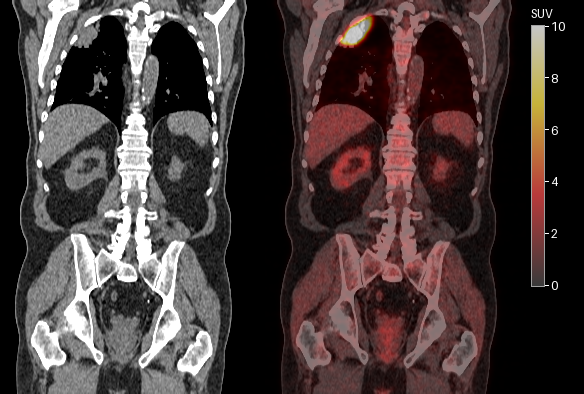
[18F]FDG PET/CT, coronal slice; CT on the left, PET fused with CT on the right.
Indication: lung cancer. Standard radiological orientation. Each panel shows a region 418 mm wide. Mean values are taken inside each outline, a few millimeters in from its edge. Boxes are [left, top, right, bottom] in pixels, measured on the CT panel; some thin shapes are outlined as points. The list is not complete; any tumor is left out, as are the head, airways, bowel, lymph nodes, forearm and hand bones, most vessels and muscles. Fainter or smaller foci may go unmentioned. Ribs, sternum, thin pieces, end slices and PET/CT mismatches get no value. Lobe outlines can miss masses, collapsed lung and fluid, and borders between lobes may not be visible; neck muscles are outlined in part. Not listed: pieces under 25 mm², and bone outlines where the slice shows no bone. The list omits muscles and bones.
The plane lies in the back part of the trunk.
On this slice:
- Left kidney: [168, 158, 183, 179]
- Right kidney: [64, 148, 105, 188]; SUVmean about 2.5
- Liver: [40, 105, 108, 168]; SUVmean about 1.9
- Left lower lobe: [152, 47, 210, 123]; SUVmean about 0.8
- Right lower lobe: [51, 54, 126, 132]; SUVmean about 0.7
- Left upper lobe: [152, 23, 196, 50]; SUVmean about 0.5
- Right upper lobe: [65, 17, 126, 61]; SUVmean about 0.6
- Spleen: [167, 113, 207, 145]; SUVmean about 1.9
- Aorta: [142, 56, 159, 104]; SUVmean about 1.5
Focal uptake in the chest, right of the midline, next to the right upper lobe and a right rib, at [74, 15, 108, 46]: peak over SUV 10, where the scale ends.